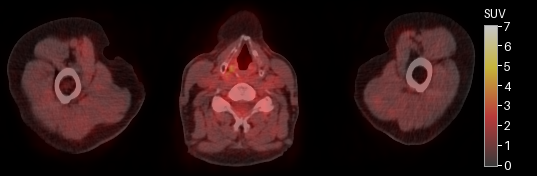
[18F]FDG PET/CT, transverse slice; PET fused with CT.
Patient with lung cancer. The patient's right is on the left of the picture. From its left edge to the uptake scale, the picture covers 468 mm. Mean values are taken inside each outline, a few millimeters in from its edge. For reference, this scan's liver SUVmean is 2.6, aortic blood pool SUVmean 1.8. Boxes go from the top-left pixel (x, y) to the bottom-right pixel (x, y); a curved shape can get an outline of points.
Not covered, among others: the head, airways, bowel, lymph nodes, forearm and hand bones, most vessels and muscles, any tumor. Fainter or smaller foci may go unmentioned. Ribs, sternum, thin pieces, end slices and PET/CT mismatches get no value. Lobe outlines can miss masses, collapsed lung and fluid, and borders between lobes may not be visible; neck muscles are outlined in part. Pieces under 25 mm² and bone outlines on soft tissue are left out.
Middle of the neck.
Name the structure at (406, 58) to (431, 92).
Left humerus, SUVmean 0.7.
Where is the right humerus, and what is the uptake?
At (55, 68) to (80, 103); SUVmean 0.9.
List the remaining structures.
Cervical vertebrae (parts of two levels): (228, 83) to (255, 99) and (213, 97) to (229, 107) and (255, 97) to (270, 107) and (213, 106) to (249, 131) and (251, 106) to (272, 113); SUVmean 1.7